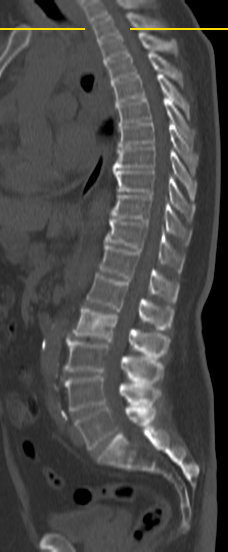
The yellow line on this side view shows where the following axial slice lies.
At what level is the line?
Level: T2.
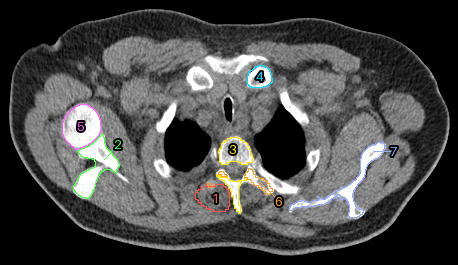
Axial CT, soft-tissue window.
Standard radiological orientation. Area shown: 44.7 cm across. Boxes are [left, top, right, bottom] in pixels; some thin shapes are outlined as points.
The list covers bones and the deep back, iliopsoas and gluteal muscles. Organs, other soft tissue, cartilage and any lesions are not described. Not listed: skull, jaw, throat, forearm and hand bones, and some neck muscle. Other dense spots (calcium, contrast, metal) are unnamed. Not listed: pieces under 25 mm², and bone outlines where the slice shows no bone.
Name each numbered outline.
1: right deep back muscles
2: right scapula
3: T2 vertebra
4: left clavicle
5: right humerus
6: T3 vertebra
7: left scapula
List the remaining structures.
Left 1st rib: outline 283,93 288,96 290,104 301,113 305,113 308,120 305,125 298,122 283,105 281,102
Left 2nd rib: [307, 150, 319, 169]
Left 3rd rib: outline 255,161 267,173 283,183 296,187 297,191 281,192 274,189 257,171
Right 1st rib: [156, 104, 174, 132]
Right 2nd rib: [155, 160, 169, 177]
Sternum: [202, 55, 260, 72]
Right clavicle: [182, 65, 212, 89]
Left deep back muscles: [241, 186, 269, 209]